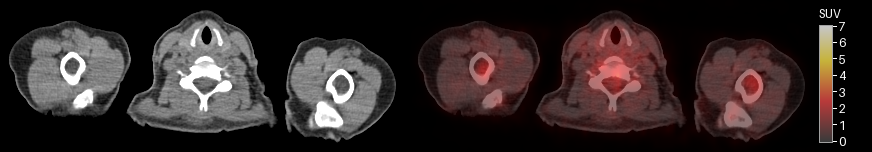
PET/CT with FDG, axial view; CT on the left, PET fused with CT on the right.
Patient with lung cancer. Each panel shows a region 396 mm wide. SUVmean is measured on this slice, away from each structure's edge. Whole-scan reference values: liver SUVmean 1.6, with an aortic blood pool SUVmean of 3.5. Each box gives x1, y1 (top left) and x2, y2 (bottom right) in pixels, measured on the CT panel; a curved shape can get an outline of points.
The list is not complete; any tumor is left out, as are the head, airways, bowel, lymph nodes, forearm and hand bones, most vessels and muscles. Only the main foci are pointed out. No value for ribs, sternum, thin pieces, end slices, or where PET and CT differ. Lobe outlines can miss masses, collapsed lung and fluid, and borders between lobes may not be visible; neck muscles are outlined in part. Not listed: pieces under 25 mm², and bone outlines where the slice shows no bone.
Middle of the neck.
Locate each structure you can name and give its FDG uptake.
Left lobe of the thyroid: x1=222 y1=42 x2=229 y2=52. The right lobe of the thyroid is at x1=181 y1=40 x2=189 y2=49. The left paraspinal muscles (part) are at x1=210 y1=94 x2=233 y2=113, mean SUV 0.8. Right paraspinal muscles (part), x1=172 y1=91 x2=194 y2=110, mean SUV 0.7. The left humerus is at x1=326 y1=69 x2=353 y2=104, mean SUV 1.7. Right humerus, x1=60 y1=52 x2=85 y2=85, mean SUV 1.6. The left scapula is at x1=315 y1=101 x2=341 y2=127, mean SUV 1.0. Right scapula: x1=74 y1=90 x2=92 y2=108. Cervical vertebrae (parts of two levels) at x1=197 y1=56 x2=213 y2=63 and outline 209,65 223,68 219,71 220,78 195,76 191,80 193,86 201,94 206,94 226,80 229,89 210,93 204,110 203,107 200,109 200,96 181,84 183,76 178,71 186,77 192,73 190,68.